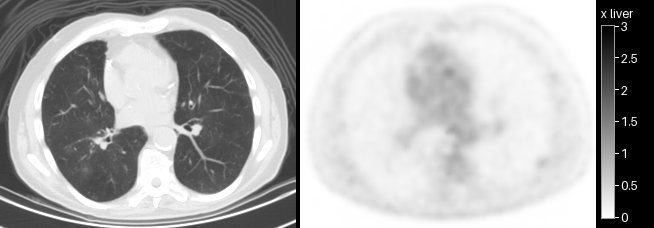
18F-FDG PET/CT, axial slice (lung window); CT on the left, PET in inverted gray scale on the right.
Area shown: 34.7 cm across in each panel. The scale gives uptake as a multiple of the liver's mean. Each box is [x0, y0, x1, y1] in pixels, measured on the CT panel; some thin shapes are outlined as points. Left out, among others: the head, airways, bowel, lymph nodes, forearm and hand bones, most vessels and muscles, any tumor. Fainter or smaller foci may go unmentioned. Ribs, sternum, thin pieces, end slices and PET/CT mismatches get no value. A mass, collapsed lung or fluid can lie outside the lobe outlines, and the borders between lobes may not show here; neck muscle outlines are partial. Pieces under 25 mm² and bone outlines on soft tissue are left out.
Thoracic level.
Anatomy and uptake:
- Lower lobe of the left lung: [173, 96, 254, 192]; about 0.2 x liver
- Lower lobe of the right lung: [46, 120, 147, 201]; about 0.2 x liver
- Middle lobe of the right lung: [41, 40, 113, 144]; about 0.2 x liver
- Upper lobe of the left lung: [155, 29, 249, 121]; about 0.1 x liver
- Heart muscle: [144, 59, 171, 87]
- Left atrium: [124, 96, 167, 124]; about 0.8 x liver
- Right atrium: [101, 69, 125, 108]; about 0.8 x liver
- Left ventricle: [145, 76, 154, 87]
- Right ventricle: [116, 43, 158, 70]; about 0.8 x liver
- Aorta: [153, 127, 176, 148] and [123, 77, 145, 96]; about 0.9 x liver
- Left paraspinal muscles: [160, 196, 190, 209]
- Right paraspinal muscles: [132, 198, 152, 211]
- Left scapula: [257, 140, 271, 160]
- Right scapula: [28, 154, 49, 175]
- Sternum: [130, 21, 157, 34]
- Vertebrae (parts of two levels): [129, 151, 185, 205] and [153, 198, 159, 205]; about 0.8 x liver
- Right ribs: [55, 41, 79, 62] and [35, 84, 43, 109] and [35, 122, 43, 141] and [45, 151, 56, 172] and [138, 178, 141, 187] and [70, 189, 109, 208]
- Left ribs: [214, 38, 235, 56] and [245, 72, 255, 89] and [253, 99, 260, 115] and [253, 129, 259, 152] and [170, 177, 176, 186] and outline 239,178 240,180 236,187 222,197 213,200 193,199 215,195 228,188